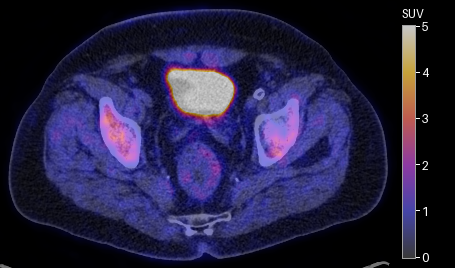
18F-FDG PET/CT, axial view; fused image.
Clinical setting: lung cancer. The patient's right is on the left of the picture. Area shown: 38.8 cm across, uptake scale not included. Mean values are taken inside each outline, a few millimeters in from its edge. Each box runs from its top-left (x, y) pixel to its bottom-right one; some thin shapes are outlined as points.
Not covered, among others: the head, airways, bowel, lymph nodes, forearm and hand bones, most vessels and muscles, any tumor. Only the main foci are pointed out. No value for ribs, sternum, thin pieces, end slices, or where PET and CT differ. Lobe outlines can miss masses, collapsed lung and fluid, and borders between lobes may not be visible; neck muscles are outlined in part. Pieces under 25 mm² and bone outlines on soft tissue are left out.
Pelvis.
| Structure | Location | Uptake |
|---|---|---|
| urinary bladder | (174, 71) to (232, 110) | peak above SUV 5, the top of the scale |
| left external iliac or femoral artery | (254, 88) to (266, 98) | - |
| right external iliac or femoral artery | (133, 88) to (143, 98) | - |
| left external iliac or femoral vein | (247, 96) to (256, 107) | - |
| right external iliac or femoral vein | (141, 94) to (152, 107) | - |
| left gluteus maximus | (228, 165) to (343, 232) | SUVmean 0.7 |
| right gluteus maximus | (50, 165) to (170, 237) | SUVmean 0.7 |
| left gluteus medius | outline (334, 110) (340, 111) (346, 119) (340, 163) (320, 172) (288, 175) (290, 168) (303, 164) (324, 143) (328, 116) | SUVmean 0.8 |
| right gluteus medius | (47, 110) to (89, 170) | SUVmean 0.9 |
| left gluteus minimus | outline (314, 102) (324, 105) (323, 126) (317, 140) (300, 157) (287, 161) (304, 133) | SUVmean 1.0 |
| right gluteus minimus | (76, 102) to (113, 161) | SUVmean 1.1 |
| left iliopsoas | (259, 78) to (314, 109) | SUVmean 0.8 |
| right iliopsoas | (88, 81) to (140, 120) | SUVmean 0.8 |
| left ilium and acetabulum | (254, 99) to (298, 166) | SUVmean 1.5 |
| right ilium and acetabulum | (99, 98) to (140, 167) | SUVmean 2.0 |
| sacrum | (168, 211) to (230, 235) | SUVmean 0.5 |